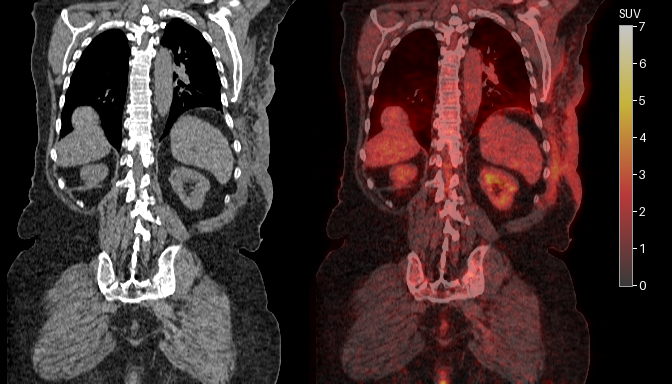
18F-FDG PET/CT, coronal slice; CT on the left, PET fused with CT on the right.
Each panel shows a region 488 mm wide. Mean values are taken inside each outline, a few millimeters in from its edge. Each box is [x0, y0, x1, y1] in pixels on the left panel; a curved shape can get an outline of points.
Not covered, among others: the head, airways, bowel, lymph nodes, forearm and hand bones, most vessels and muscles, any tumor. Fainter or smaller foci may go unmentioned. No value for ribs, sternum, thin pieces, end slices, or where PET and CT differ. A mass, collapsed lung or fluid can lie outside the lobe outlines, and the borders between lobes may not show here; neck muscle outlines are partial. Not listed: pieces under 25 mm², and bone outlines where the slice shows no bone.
The plane lies in the back part of the trunk.
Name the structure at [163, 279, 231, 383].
Left gluteus maximus, mean SUV 0.8.
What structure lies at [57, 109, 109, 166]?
Liver, mean SUV 2.5.
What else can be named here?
Sacrum: [103, 270, 161, 302]; mean SUV 1.5
Left ribs: outline 169,9 171,11 179,11 180,13 184,13 188,17 191,17 194,23 192,21 185,20 180,16 171,16 167,12 and [159, 22, 164, 27] and [202, 32, 210, 42] and [154, 36, 158, 44] and [212, 47, 217, 55] and [216, 62, 222, 72] and [220, 77, 225, 87] and [220, 94, 226, 106] and [225, 114, 231, 126] and [234, 140, 239, 151] and [235, 167, 239, 177] and [224, 195, 228, 201]
Left humerus: [229, 0, 239, 6]
Right scapula: outline 63,9 66,11 67,20 74,28 81,28 86,24 90,24 89,27 79,31 74,37 73,46 69,49 65,58 65,70 63,72 65,52 73,38 70,28 63,21 61,14
Right paraspinal muscles: [100, 197, 132, 278] and [123, 0, 141, 23]; mean SUV 0.9
Vertebrae (parts of 17 levels): [142, 6, 147, 12] and [159, 9, 166, 16] and [140, 17, 151, 23] and [126, 22, 158, 35] and [135, 36, 140, 44] and [146, 37, 153, 51] and [132, 51, 151, 66] and [129, 66, 148, 80] and [129, 79, 149, 93] and [129, 94, 150, 108] and [129, 109, 150, 121] and [129, 124, 150, 138] and [127, 139, 149, 153] and [127, 155, 131, 166] and [142, 155, 148, 166] and outline 129,169 131,170 131,177 134,184 134,196 131,199 131,189 129,188 129,185 127,184 124,186 123,184 117,184 117,182 121,182 126,177 and [140, 174, 148, 186] and outline 145,189 147,196 153,197 155,200 154,203 145,204 145,218 140,213 131,214 135,209 137,200 141,202 145,201 145,193 143,192 and [140, 191, 142, 198] and [126, 191, 130, 201] and [147, 212, 151, 220] and [157, 217, 160, 224] and [134, 219, 145, 239] and [146, 232, 149, 239] and [133, 238, 138, 252] and [131, 253, 135, 267]; mean SUV 2.0
Upper lobe of the left lung: [160, 19, 219, 91]; mean SUV 0.8, well below the liver
Left clavicle: [205, 0, 212, 3]
Lower lobe of the right lung: [61, 60, 126, 149]; mean SUV 0.9, well below the liver
Right kidney: [81, 163, 107, 186]; mean SUV 2.6, similar to the liver
Left kidney: [169, 167, 209, 209]; mean SUV 2.6, similar to the liver
Right gluteus maximus: [39, 262, 111, 376]; mean SUV 0.6
Aorta: [154, 49, 172, 115]; mean SUV 1.9, below the liver
Left scapula: outline 222,6 227,7 230,13 227,17 228,25 241,60 241,81 235,100 232,100 234,95 234,64 231,51 220,24 211,20 209,16 210,13 216,13; mean SUV 1.4
Spleen: [170, 116, 231, 183]; mean SUV 2.0, below the liver
Left gluteus medius: [173, 251, 201, 289]; mean SUV 0.8
Left paraspinal muscles: [138, 223, 163, 278] and [148, 0, 165, 18]; mean SUV 1.3
Right iliac bone: [98, 251, 114, 289]; mean SUV 1.8
Lower lobe of the left lung: outline 188,79 219,92 220,111 214,108 194,108 193,110 185,111 175,118 175,121 172,122 164,136 159,139 169,115 176,82 186,82; mean SUV 1.4, below the liver
Right ribs: [99, 22, 121, 29] and [127, 34, 134, 40] and [82, 37, 91, 46] and [131, 45, 134, 53] and [74, 51, 81, 59] and [68, 62, 74, 72] and [63, 77, 69, 89] and [60, 96, 64, 108] and [56, 118, 60, 132] and [124, 118, 128, 126] and [122, 139, 126, 147] and [51, 148, 55, 160] and [120, 155, 125, 164] and [59, 178, 62, 186] and [77, 200, 83, 205]
Upper lobe of the right lung: [79, 30, 130, 65]; mean SUV 0.6, well below the liver
Left iliac bone: [153, 245, 177, 297]; mean SUV 1.8
Increased uptake in or close to the left kidney lies at [178, 176, 181, 181]; SUV up to 4.3 here.